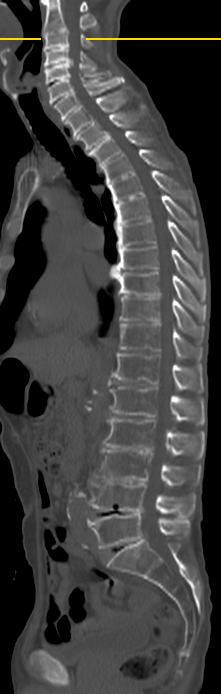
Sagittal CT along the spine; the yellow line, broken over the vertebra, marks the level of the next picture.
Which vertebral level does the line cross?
The slice is at C3.
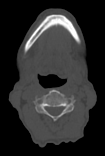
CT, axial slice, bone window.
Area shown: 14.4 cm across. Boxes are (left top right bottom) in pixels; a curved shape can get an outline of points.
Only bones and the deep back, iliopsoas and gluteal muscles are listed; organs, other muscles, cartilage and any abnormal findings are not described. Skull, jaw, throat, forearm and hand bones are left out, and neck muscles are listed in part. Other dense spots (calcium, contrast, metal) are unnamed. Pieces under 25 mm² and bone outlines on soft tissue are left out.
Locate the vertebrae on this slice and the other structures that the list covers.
The C3 vertebra is at (34 90 74 121).